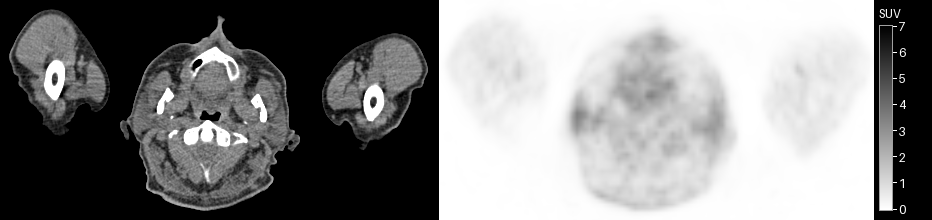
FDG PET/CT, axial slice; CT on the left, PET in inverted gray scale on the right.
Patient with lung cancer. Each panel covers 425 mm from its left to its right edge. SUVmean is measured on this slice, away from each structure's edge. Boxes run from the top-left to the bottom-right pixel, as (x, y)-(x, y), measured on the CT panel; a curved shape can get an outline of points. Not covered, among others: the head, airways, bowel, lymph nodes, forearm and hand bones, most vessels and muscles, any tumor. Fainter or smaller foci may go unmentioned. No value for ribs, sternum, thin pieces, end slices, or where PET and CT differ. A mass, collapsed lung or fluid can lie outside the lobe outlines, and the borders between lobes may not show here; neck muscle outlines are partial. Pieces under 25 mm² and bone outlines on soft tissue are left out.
Level of the upper cervical spine.
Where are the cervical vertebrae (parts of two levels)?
At (184, 120)-(229, 145) and (201, 128)-(212, 141) and (169, 131)-(177, 136) and (233, 132)-(246, 142).
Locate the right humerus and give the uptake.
At (45, 59)-(64, 100); SUVmean 0.7.
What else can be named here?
Left humerus: (364, 84)-(383, 121); SUVmean 0.5